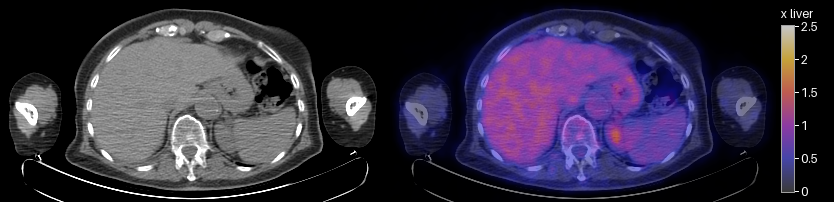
[18F]FDG PET/CT, axial slice; left: CT; right: fused PET/CT.
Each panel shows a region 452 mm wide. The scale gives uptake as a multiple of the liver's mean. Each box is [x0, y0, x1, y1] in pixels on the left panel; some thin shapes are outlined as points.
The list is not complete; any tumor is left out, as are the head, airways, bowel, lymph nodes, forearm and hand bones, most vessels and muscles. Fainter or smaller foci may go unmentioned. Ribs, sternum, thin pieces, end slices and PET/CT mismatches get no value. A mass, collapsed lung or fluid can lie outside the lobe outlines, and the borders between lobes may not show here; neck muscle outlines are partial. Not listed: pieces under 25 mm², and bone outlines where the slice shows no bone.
Abdominal level.
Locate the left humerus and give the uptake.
At [346, 97, 365, 115]; mean uptake 0.1 times the liver's.
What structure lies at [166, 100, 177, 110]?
Inferior vena cava.
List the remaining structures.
Right ribs: [106, 47, 118, 61] and [91, 76, 97, 87] and [87, 100, 91, 110] and [88, 123, 92, 135] and [101, 150, 111, 160] and [138, 166, 151, 169]
Liver: [92, 36, 238, 160]; here 1.0 times the whole liver's mean
Right humerus: [16, 102, 37, 124]; mean uptake 0.1 times the liver's
Spleen: [233, 107, 296, 162]; mean uptake 0.7 times the liver's
Right deep back muscles: [148, 160, 186, 179]; mean uptake 0.4 times the liver's
Stomach: [210, 71, 253, 112]; mean uptake 0.9 times the liver's
Left kidney: [215, 123, 233, 151]
Left deep back muscles: [197, 158, 237, 179]; mean uptake 0.3 times the liver's
Vertebrae (parts of two levels): [171, 115, 207, 168] and [184, 159, 195, 180]; mean uptake 0.8 times the liver's
Aorta: [194, 95, 219, 119]; mean uptake 0.8 times the liver's
Left ribs: [265, 47, 281, 62] and [291, 75, 298, 88] and [298, 100, 303, 111] and [296, 124, 301, 136] and [273, 153, 283, 162] and [237, 167, 249, 170]